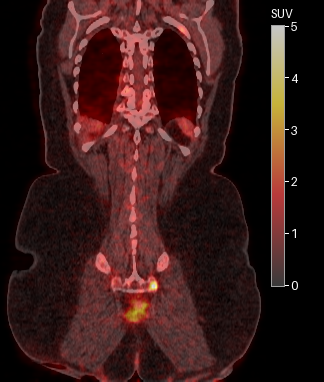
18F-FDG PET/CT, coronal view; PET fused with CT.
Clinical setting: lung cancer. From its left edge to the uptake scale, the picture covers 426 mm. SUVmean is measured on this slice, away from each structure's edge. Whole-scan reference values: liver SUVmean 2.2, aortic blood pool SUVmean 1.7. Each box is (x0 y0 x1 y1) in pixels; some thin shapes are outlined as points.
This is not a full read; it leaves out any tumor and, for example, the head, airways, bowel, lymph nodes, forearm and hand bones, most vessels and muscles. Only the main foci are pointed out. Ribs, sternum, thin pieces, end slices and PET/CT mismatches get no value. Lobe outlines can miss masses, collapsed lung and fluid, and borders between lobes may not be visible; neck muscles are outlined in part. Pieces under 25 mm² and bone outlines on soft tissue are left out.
The plane lies in the back part of the trunk.
| Structure | Location | Uptake |
|---|---|---|
| liver | (82 118 101 130) | - |
| left lower lobe | (153 30 197 121) | SUVmean 0.5, well below the liver |
| right lower lobe | (78 30 120 121) | SUVmean 0.8, well below the liver |
| right upper lobe | (103 30 113 42) | - |
| spleen | (178 118 192 136) | - |
| left deep back muscles | (137 133 177 274) and (139 0 157 29) | SUVmean 0.7 |
| right deep back muscles | (91 131 132 276) and (116 0 134 31) | SUVmean 0.8 |
| left gluteus maximus | (148 264 204 370) | SUVmean 0.6 |
| right gluteus maximus | (64 260 119 368) | SUVmean 0.6 |
| left ilium | (157 251 168 271) | SUVmean 1.5 |
| right ilium | (95 253 110 272) | SUVmean 1.6 |
| sacrum | (111 264 156 291) | SUVmean 1.6 |
| left scapula | outline 208,0 212,0 212,5 204,13 204,23 202,18 199,22 208,49 209,70 207,74 207,52 197,22 191,18 186,21 187,19 180,15 188,15 195,19 199,17 | - |
| right scapula | outline 68,2 72,2 75,12 79,15 97,13 95,16 83,18 78,22 70,55 69,45 75,33 76,21 68,8 | - |
| vertebrae (parts of 16 levels) | (137 0 140 6) and (136 7 138 14) and (133 22 140 31) and (120 30 152 46) and (125 45 133 55) and (139 45 147 57) and (142 56 146 68) and (128 58 132 68) and (129 75 132 83) and (143 75 146 83) and (127 88 134 108) and (142 90 149 108) and (121 107 154 126) and (122 125 128 130) and (133 131 140 143) and (134 150 137 160) and (131 167 136 179) and (130 185 134 203) and (129 208 135 220) and (130 225 136 237) and (132 240 136 250) | SUVmean 1.3 |
| right ribs | outline 101,17 107,17 108,21 100,23 91,31 86,33 89,26 and (111 28 119 36) and (78 39 86 50) and (120 43 124 51) and (75 56 80 63) and (123 56 127 66) and (74 67 78 76) and (124 73 127 81) and (74 82 77 93) and (122 84 127 96) and (73 101 77 113) and (117 103 123 111) and (74 122 79 132) and (106 125 115 134) and (82 142 91 151) | - |
| left ribs | outline 165,17 170,17 178,24 181,24 185,28 189,38 173,23 164,21 163,19 and (153 28 161 36) and (149 41 153 50) and (188 43 195 53) and (148 56 152 66) and (193 58 199 66) and (196 71 200 81) and (149 71 152 81) and (198 88 201 98) and (150 88 154 96) and (152 105 157 113) and (197 107 201 117) and (194 127 199 136) and (158 129 168 139) and (181 146 189 154) | - |